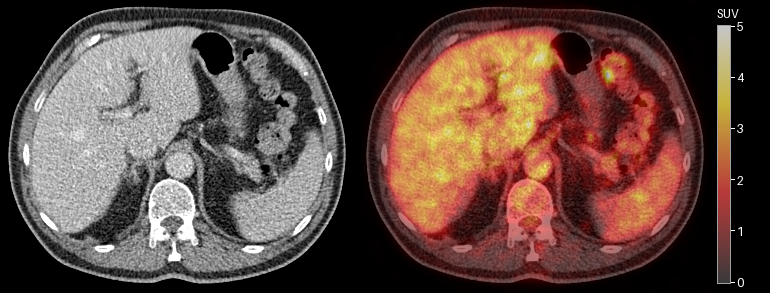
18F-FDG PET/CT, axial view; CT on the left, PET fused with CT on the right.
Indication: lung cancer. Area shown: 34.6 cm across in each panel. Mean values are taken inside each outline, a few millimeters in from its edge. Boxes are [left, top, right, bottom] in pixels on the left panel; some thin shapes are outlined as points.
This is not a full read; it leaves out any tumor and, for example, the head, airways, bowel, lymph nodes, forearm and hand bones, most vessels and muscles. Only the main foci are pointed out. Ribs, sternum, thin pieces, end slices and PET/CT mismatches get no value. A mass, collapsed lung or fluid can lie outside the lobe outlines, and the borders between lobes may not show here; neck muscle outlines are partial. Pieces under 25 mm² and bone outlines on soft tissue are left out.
The slice passes through the abdomen.
Right adrenal gland: [123, 161, 142, 183]. Liver [30, 27, 202, 232]: SUVmean about 2.8. Pancreas: [243, 156, 260, 178]. The spleen is at [234, 131, 322, 241], SUVmean about 2.2. Stomach, [187, 30, 245, 135], SUVmean about 0.6; within 1 cm of its outline or inside it: peak over SUV 5, where the scale ends. Aorta, [164, 151, 193, 178], SUVmean about 2.5. The inferior vena cava is at [126, 136, 157, 158], SUVmean about 2.6. Portal and splenic vein: [103, 107, 133, 118] and [224, 147, 245, 161]. Left deep back muscles, [183, 238, 243, 269], SUVmean about 0.7. Right deep back muscles [106, 239, 166, 266]: SUVmean about 0.7. Vertebrae (parts of two levels), [149, 179, 197, 246] and [178, 235, 188, 238] and [169, 244, 179, 260], SUVmean about 2.1. Right ribs at [35, 93, 43, 109] and [24, 144, 28, 163] and [40, 213, 56, 229] and [95, 245, 113, 250]. The left ribs are at [318, 108, 325, 123] and [326, 153, 331, 169] and [294, 215, 310, 234] and [243, 245, 263, 252].